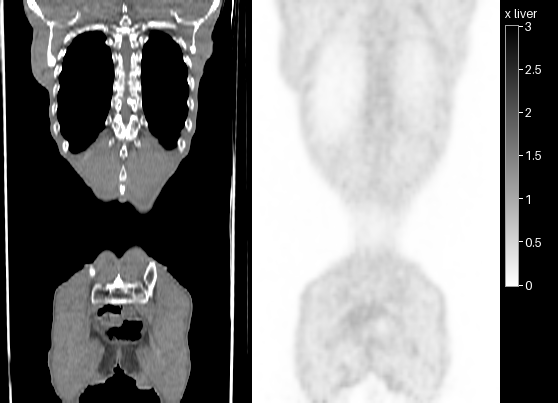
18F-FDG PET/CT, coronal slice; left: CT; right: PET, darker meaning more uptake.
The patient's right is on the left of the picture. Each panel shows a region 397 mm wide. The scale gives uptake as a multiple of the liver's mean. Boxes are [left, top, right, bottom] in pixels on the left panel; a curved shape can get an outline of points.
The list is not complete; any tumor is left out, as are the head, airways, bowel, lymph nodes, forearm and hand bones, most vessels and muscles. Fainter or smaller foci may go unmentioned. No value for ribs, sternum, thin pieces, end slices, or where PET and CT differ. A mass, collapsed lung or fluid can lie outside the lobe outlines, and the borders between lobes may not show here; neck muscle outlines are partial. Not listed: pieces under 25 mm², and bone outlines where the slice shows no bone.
The plane lies in the back part of the trunk.
Lower lobe of the left lung, [141, 31, 188, 146], about 0.2 x liver. Lower lobe of the right lung, [57, 59, 113, 152], about 0.1 x liver. Upper lobe of the left lung: [150, 31, 155, 36]. The upper lobe of the right lung is at [59, 31, 110, 80], about 0.1 x liver. The left paraspinal muscles are at [126, 141, 160, 202] and [123, 253, 145, 280] and [128, 3, 144, 24], about 0.4 x liver. Right paraspinal muscles [85, 137, 119, 196] and [97, 256, 115, 283] and [105, 3, 121, 24]: about 0.4 x liver. Left gluteus maximus, [139, 272, 188, 393], about 0.3 x liver. The right gluteus maximus is at [52, 275, 101, 393], about 0.4 x liver. Left iliac bone, [144, 262, 156, 296], about 0.4 x liver. Right iliac bone: [90, 266, 94, 277]. Sacrum, [92, 275, 147, 302], about 0.5 x liver. Left scapula: outline 215,0 218,0 218,5 216,6 214,11 210,12 210,15 208,16 208,18 205,18 204,21 201,22 201,24 199,25 199,27 197,28 195,33 193,34 194,52 191,52 190,47 192,46 193,34 194,33 193,25 192,24 178,24 177,19 175,18 175,12 175,15 177,16 177,18 181,19 182,22 183,19 184,22 198,22 199,19 204,19 205,16 208,15 209,9 211,8 211,6 213,5. The right scapula is at outline 47,22 57,22 58,25 61,25 61,27 52,28 50,41 50,55 54,56 55,65 48,65 50,28 48,27 and outline 28,0 34,0 34,2 38,6 39,11 41,12 42,18 45,19 45,21 43,21 42,18 39,18 36,11 32,11 32,9 29,8 and [68, 16, 78, 24]. Vertebrae (parts of 12 levels), [123, 3, 125, 11] and [120, 16, 130, 27] and [106, 25, 144, 36] and [114, 37, 121, 49] and [130, 37, 137, 46] and [131, 53, 136, 71] and [117, 56, 122, 71] and [117, 72, 124, 83] and [128, 72, 137, 83] and [117, 84, 124, 99] and [128, 84, 137, 99] and [115, 100, 121, 111] and [128, 100, 136, 111] and [112, 116, 139, 140] and [109, 137, 113, 146] and [134, 141, 140, 146] and [120, 144, 126, 158] and [120, 166, 125, 180] and [120, 184, 123, 193], about 0.6 x liver. The right ribs are at outline 91,25 102,25 104,30 81,30 80,33 76,33 75,36 71,36 70,40 67,40 65,43 65,37 67,37 68,34 71,34 72,31 79,31 80,28 90,28 and [106, 37, 113, 46] and [58, 50, 64, 58] and [112, 53, 116, 61] and [54, 66, 61, 77] and [114, 69, 117, 77] and [114, 81, 116, 90] and [54, 84, 58, 93] and [112, 97, 115, 105] and [52, 103, 56, 115] and [106, 116, 111, 124] and [54, 122, 58, 133] and [63, 141, 67, 152]. Left ribs: [146, 22, 173, 27] and [138, 37, 146, 43] and [175, 37, 185, 49] and [136, 50, 141, 61] and [184, 56, 191, 68] and [136, 66, 140, 74] and [188, 78, 193, 90] and [137, 81, 140, 90] and [137, 97, 141, 108] and [188, 100, 193, 108] and [186, 119, 191, 130] and [139, 119, 146, 124] and [178, 141, 184, 149].